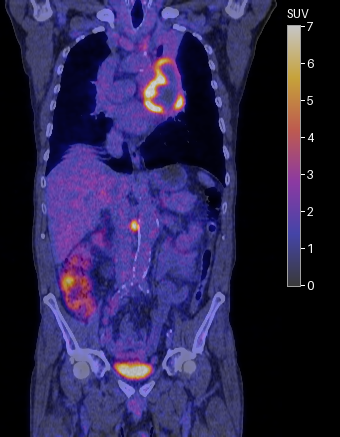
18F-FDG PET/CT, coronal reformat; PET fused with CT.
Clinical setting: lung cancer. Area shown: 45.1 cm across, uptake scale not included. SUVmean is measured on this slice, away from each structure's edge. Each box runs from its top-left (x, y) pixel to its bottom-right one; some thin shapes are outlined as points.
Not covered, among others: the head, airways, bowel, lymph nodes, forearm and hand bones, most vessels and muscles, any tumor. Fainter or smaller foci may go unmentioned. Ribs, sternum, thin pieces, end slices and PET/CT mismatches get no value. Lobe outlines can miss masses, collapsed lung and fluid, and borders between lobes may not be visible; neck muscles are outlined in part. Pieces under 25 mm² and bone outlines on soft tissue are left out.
The plane lies in the middle of the trunk.
On this slice:
Urinary bladder: (114, 362) to (153, 380); peak over SUV 7, where the scale ends
Left kidney: (175, 221) to (202, 250); SUVmean about 1.9, similar to the liver
Right kidney: (91, 234) to (97, 243)
Liver: (46, 144) to (115, 263) and (123, 174) to (131, 192); SUVmean about 2.0
Left lower lobe: (142, 105) to (224, 185); SUVmean about 0.3, well below the liver
Right lower lobe: outline (107, 120) (110, 120) (110, 125) (108, 130) (105, 131) (105, 136) (101, 142) (67, 143) (63, 146) (57, 162) (46, 172) (50, 151) (49, 139) (52, 131) (77, 128) (78, 126) (94, 126) (98, 128) (106, 124) and (105, 143) to (131, 172); SUVmean about 0.6, well below the liver
Right middle lobe: (52, 105) to (108, 130); SUVmean about 0.6, well below the liver
Left upper lobe: (177, 34) to (216, 108) and (157, 47) to (161, 55); SUVmean about 0.4, well below the liver
Right upper lobe: (55, 32) to (109, 110); SUVmean about 0.5, well below the liver
Pancreas: (164, 191) to (196, 211); SUVmean about 1.7, similar to the liver
Spleen: (197, 171) to (214, 187); SUVmean about 1.3, below the liver
Stomach: (151, 163) to (186, 190); SUVmean about 1.1, below the liver
Left thyroid lobe: (136, 11) to (152, 37); SUVmean about 1.7, similar to the liver
Right thyroid lobe: (123, 9) to (135, 38); SUVmean about 1.8, similar to the liver
Left atrium: (116, 103) to (149, 130); SUVmean about 1.7, similar to the liver
Right atrium: (112, 131) to (117, 136)
Aorta: (133, 188) to (157, 277) and (123, 56) to (148, 70); SUVmean about 1.7, similar to the liver
Left common iliac artery: (137, 276) to (148, 293); SUVmean about 1.5, below the liver
Left iliac artery: (167, 330) to (171, 337)
Right iliac artery: outline (132, 278) (136, 278) (135, 282) (130, 285) (124, 295) (120, 296) (119, 303) (111, 303) (113, 294) (121, 288) (121, 285) (124, 285) and (99, 326) to (104, 335); SUVmean about 1.8, similar to the liver
Left iliac vein: (165, 338) to (171, 346)
Left common iliac vein: (130, 289) to (134, 295)
Right iliac vein: (100, 336) to (105, 346)
Right common iliac vein: (117, 281) to (122, 288)
Inferior vena cava: (109, 173) to (130, 275) and (106, 131) to (122, 157); SUVmean about 1.7, similar to the liver
Pulmonary artery: (109, 81) to (133, 102) and (137, 73) to (149, 83); SUVmean about 1.7, similar to the liver
Right gluteus medius: (44, 328) to (47, 337)
Left gluteus minimus: (208, 311) to (222, 352); SUVmean about 0.9
Right gluteus minimus: (48, 309) to (61, 352); SUVmean about 0.9
Left iliopsoas: (172, 300) to (210, 344) and (189, 368) to (208, 398); SUVmean about 0.8
Right iliopsoas: (62, 309) to (97, 348) and (62, 381) to (80, 402); SUVmean about 1.0
Left ilium, acetabulum and superior pubic ramus: outline (217, 291) (223, 294) (224, 299) (214, 311) (203, 339) (202, 350) (189, 353) (183, 360) (179, 370) (176, 370) (173, 374) (168, 374) (162, 367) (168, 349) (183, 347) (189, 351) (191, 350) (194, 338) (210, 310) (212, 300); SUVmean about 1.2
Left pubic bone: (140, 381) to (153, 397); SUVmean about 1.5
Right hip bone around the acetabulum: outline (48, 293) (53, 294) (59, 312) (75, 338) (77, 346) (81, 349) (101, 351) (103, 354) (108, 362) (108, 370) (102, 376) (95, 374) (90, 365) (88, 367) (82, 361) (71, 359) (58, 321) (52, 309) (43, 299); SUVmean about 1.2
Right pubic bone: (118, 381) to (133, 397); SUVmean about 1.4
Left clavicle: (162, 8) to (177, 18); SUVmean about 1.2
Right clavicle: (97, 9) to (113, 27); SUVmean about 1.2
Left femur: (183, 360) to (195, 374)
Right femur: (73, 362) to (89, 380); SUVmean about 0.5
Left humerus: (225, 0) to (246, 18); SUVmean about 0.8
Right humerus: (31, 0) to (51, 22); SUVmean about 0.8
Right ribs: (93, 26) to (103, 33) and (76, 36) to (83, 42) and (62, 47) to (69, 55) and (57, 66) to (62, 74) and (54, 84) to (59, 93) and (50, 101) to (55, 110) and (46, 124) to (51, 136) and (44, 150) to (48, 158) and (41, 176) to (45, 187) and (42, 203) to (45, 211)
Left ribs: (173, 24) to (185, 31) and (193, 34) to (200, 38) and (204, 45) to (211, 53) and (208, 60) to (214, 68) and (211, 81) to (216, 87) and (215, 98) to (220, 106) and (219, 118) to (224, 130) and (222, 144) to (228, 157) and (225, 173) to (229, 183) and (222, 203) to (226, 213)
An area of increased uptake lies in the chest, left of the midline, covering (140, 56) to (178, 113); peak over SUV 7, where the scale ends. A focus of increased uptake lies in the chest, left of the midline, next to the left lower lobe and the left upper lobe, at (170, 92) to (184, 112); peak over SUV 7, where the scale ends.
Further areas of uptake in the abdomen or pelvis: (62, 274) to (75, 292), (130, 221) to (138, 230) and (81, 279) to (85, 284); highest among them: peak over SUV 7, where the scale ends.